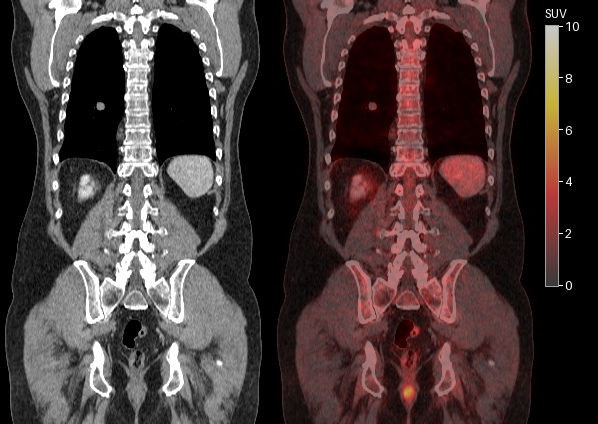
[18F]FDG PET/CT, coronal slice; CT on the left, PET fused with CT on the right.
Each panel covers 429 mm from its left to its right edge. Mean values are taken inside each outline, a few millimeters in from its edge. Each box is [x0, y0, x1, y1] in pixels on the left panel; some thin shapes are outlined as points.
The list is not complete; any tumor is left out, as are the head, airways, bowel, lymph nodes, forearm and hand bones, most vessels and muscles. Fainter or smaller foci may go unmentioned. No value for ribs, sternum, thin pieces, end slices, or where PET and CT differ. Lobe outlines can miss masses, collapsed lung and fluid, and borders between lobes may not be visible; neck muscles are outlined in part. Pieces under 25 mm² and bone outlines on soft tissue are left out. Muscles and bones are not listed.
The plane lies in the back part of the trunk.
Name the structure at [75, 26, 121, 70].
Right upper lobe, SUVmean 0.7.
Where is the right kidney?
At [78, 176, 93, 198].
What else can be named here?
Left lower lobe: [152, 24, 214, 162]; SUVmean 0.6
Right lower lobe: [60, 62, 123, 172]; SUVmean 0.6
Spleen: [167, 156, 212, 196]; SUVmean 2.6
Further areas of uptake in the abdomen or pelvis: [131, 386, 140, 397]; peak SUV 6.3 in this picture.